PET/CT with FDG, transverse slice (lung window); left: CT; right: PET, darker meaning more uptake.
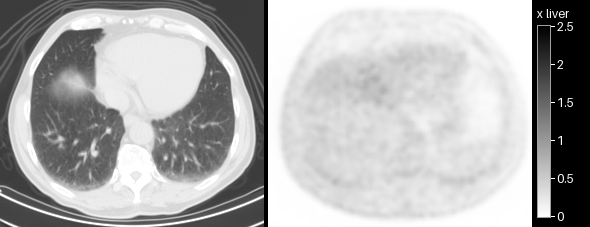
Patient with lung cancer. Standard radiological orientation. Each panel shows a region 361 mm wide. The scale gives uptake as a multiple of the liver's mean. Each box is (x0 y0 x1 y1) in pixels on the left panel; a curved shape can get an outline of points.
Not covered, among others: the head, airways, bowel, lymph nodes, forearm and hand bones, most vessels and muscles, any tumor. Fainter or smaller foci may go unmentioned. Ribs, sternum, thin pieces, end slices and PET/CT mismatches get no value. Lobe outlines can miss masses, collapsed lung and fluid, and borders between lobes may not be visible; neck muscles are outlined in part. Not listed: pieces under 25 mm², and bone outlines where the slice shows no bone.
Thoracic level.
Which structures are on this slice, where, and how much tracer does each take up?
Structures:
- Lower lobe of the left lung: (152 98 234 181); about 0.2 x liver
- Lower lobe of the right lung: (30 80 124 190); about 0.4 x liver
- Middle lobe of the right lung: (30 28 104 116); about 0.3 x liver
- Upper lobe of the left lung: (193 46 232 104); about 0.1 x liver
- Heart muscle: outline 179,40 190,41 199,47 203,57 202,73 194,92 184,104 168,112 158,112 143,99 140,92 140,79 157,55; about 0.4 x liver
- Right atrium: (97 64 132 99); about 0.6 x liver
- Left ventricle: (149 46 197 101); about 0.4 x liver
- Right ventricle: (109 33 178 79); about 0.4 x liver
- Aorta: (130 121 153 143); about 0.4 x liver
- IVC: (105 95 129 110)
- Left paraspinal muscles: (141 185 188 204); about 0.2 x liver
- Right paraspinal muscles: (88 188 132 207); about 0.3 x liver
- Vertebrae (parts of two levels): (118 145 151 182) and outline 146,180 148,180 138,192 138,200 134,201 134,191 124,182 137,185; about 0.4 x liver
- Right ribs: (29 54 41 75) and (25 102 29 120) and (28 144 36 163) and (110 169 118 182) and (52 184 73 197)
- Left ribs: (199 35 207 42) and (223 60 233 76) and (234 100 238 116) and (231 135 238 155) and (151 166 165 181) and (195 176 217 189)